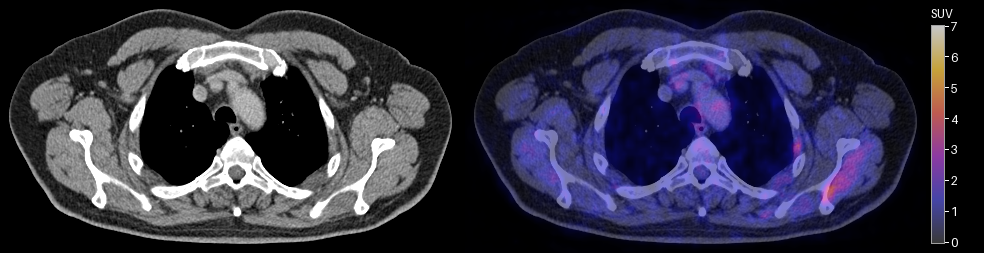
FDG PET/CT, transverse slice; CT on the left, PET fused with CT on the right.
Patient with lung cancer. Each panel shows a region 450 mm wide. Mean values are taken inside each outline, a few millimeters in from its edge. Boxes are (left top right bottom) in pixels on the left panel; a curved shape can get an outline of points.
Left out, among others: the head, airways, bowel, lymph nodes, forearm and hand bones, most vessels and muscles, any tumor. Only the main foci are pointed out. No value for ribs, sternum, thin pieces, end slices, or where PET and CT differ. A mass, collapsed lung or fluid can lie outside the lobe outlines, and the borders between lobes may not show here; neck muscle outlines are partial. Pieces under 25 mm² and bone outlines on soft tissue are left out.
The slice passes through the chest.
On this slice:
Left lower lobe: (254 147 326 185); SUVmean 0.7
Left upper lobe: (246 70 326 152); SUVmean 0.6
Right upper lobe: (140 67 229 185); SUVmean 0.6
Aorta: (233 90 262 126); SUVmean 1.7
Left deep back muscles: (240 187 272 211); SUVmean 1.0
Right deep back muscles: (194 186 230 209); SUVmean 1.0
Left scapula: outline 376,138 391,139 394,144 377,156 374,170 364,185 362,199 367,209 357,213 354,209 357,194 347,190 339,197 333,196 321,213 313,216 312,210 319,201 344,185 354,183 368,171 372,162 371,144; SUVmean 1.2
Right scapula: outline 72,130 91,133 89,154 92,163 112,179 142,194 149,204 147,209 131,192 111,182 103,186 105,204 100,207 92,201 97,190 96,182 86,164 83,146 70,137; SUVmean 1.1
Sternum: (202 41 262 66)
Vertebrae (parts of two levels): (220 138 253 159) and outline 240,163 250,164 251,173 270,184 270,193 248,182 237,188 226,182 205,191 201,188 204,181 223,171 224,164 231,164 226,174 231,183 237,186 246,176 246,170 and (234 207 239 216)
Right ribs: (176 50 191 71) and (129 99 144 131) and (129 153 142 174) and outline 216,157 221,162 220,168 196,188 176,197 162,197 153,191 154,187 189,184 205,172
Left ribs: (271 50 285 75) and (320 99 333 128) and (328 155 338 175) and outline 256,157 277,181 294,189 307,190 309,194 299,198 274,189 253,168
A focus of increased uptake lies at the level of the chest, 13 cm left of the midline, next to the left scapula, at (363 185 369 196); peak SUV 4.0 in this picture.